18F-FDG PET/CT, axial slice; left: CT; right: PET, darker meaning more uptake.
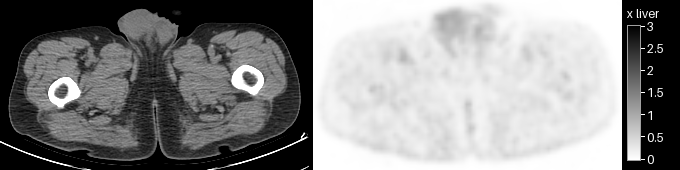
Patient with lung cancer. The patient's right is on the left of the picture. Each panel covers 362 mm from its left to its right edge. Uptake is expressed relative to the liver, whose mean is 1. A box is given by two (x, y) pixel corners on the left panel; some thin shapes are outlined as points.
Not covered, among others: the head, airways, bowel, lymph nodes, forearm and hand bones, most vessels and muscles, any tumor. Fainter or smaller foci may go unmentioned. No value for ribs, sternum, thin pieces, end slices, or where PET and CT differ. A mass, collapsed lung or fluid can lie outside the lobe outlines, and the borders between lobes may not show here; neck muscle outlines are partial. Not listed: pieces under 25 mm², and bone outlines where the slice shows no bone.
Level of the upper thighs, below the pelvic bones.
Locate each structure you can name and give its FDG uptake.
[{"structure": "left gluteus maximus", "location": "(187, 102)-(266, 146)", "uptake": "mean uptake 0.3 times the liver's"}, {"structure": "right gluteus maximus", "location": "(44, 113)-(131, 146)", "uptake": "mean uptake 0.3 times the liver's"}, {"structure": "left femur", "location": "(231, 65)-(263, 94)", "uptake": "mean uptake 0.4 times the liver's"}, {"structure": "right femur", "location": "(48, 77)-(81, 106)", "uptake": "mean uptake 0.4 times the liver's"}]